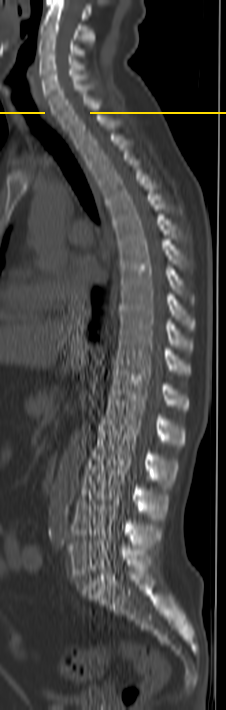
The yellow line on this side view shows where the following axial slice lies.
Level: C7.
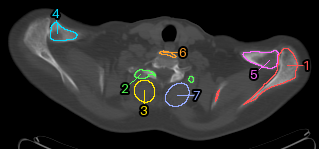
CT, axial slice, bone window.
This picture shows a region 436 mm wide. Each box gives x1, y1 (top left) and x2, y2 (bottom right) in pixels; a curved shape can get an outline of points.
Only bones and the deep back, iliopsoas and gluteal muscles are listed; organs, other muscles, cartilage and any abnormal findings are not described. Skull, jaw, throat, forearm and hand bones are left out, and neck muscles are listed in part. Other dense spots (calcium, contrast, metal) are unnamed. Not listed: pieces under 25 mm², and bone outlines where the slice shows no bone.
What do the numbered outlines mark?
1: left scapula
2: T1 vertebra
3: right deep back muscles
4: right clavicle
5: left clavicle
6: C6 vertebra
7: left deep back muscles
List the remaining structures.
C7 vertebra: outline 156,57 176,60 179,68 190,68 184,72 182,78 170,82 174,73 173,69 154,67 150,62 145,64 and x1=149 y1=75 x2=155 y2=78
Right 1st rib: x1=128 y1=67 x2=135 y2=71
Right scapula: outline 45,19 49,20 48,39 51,50 72,75 76,88 64,80 60,72 38,55 25,41 29,28